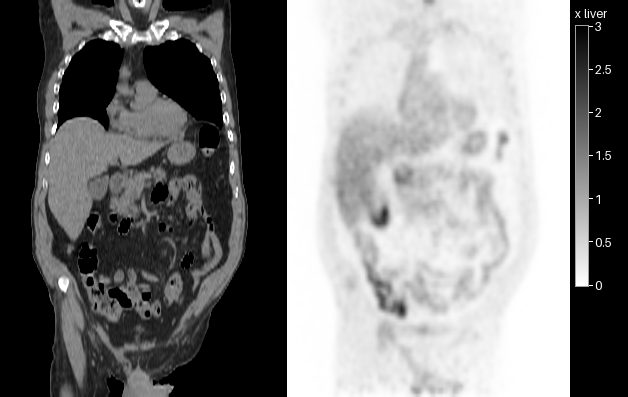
FDG PET/CT, coronal reformat; CT on the left, PET in inverted gray scale on the right.
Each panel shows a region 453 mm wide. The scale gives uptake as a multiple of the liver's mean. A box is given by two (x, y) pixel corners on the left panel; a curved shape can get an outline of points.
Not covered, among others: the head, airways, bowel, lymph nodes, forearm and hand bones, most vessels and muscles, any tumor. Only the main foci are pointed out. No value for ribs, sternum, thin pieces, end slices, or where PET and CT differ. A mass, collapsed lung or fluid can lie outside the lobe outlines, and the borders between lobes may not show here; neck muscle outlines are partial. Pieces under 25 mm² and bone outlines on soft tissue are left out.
The plane lies in the middle of the trunk.
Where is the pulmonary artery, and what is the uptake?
At (135, 81)-(155, 93); about 0.7 x liver.
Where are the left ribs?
At (177, 34)-(179, 37) and (196, 44)-(201, 52) and (210, 59)-(215, 65) and (217, 75)-(222, 80) and (221, 94)-(225, 102) and (223, 113)-(228, 124) and (228, 131)-(232, 140) and (230, 163)-(233, 171).
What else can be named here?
Liver: (48, 119)-(164, 240); mean uptake on this slice 0.9 times the whole liver's mean
Right atrium: (105, 94)-(127, 133); about 0.7 x liver
Pancreas: outline (150, 169) (162, 169) (165, 172) (164, 180) (153, 180) (151, 174) (144, 174) (143, 177) (139, 177) (135, 184) (134, 197) (135, 208) (138, 209) (138, 212) (132, 218) (127, 218) (126, 215) (119, 215) (116, 209) (112, 208) (112, 203) (120, 199) (129, 178) (132, 178) (133, 175) (138, 175) (139, 172) (149, 172); about 0.7 x liver
Right iliopsoas muscle: (70, 300)-(82, 327)
Middle lobe of the right lung: (59, 97)-(110, 127); about 0.4 x liver
Sternum: (131, 31)-(151, 43)
Left ventricle: (155, 103)-(182, 133); about 0.6 x liver
Upper lobe of the right lung: (59, 41)-(124, 99); about 0.2 x liver
Right ribs: (100, 31)-(106, 37) and (79, 41)-(83, 49) and (65, 56)-(69, 65) and (59, 69)-(63, 77) and (54, 84)-(58, 93) and (54, 103)-(58, 112) and (52, 122)-(55, 133) and (45, 153)-(48, 165) and (43, 178)-(47, 187)
Upper lobe of the left lung: (144, 41)-(221, 124); about 0.2 x liver
Aorta: (119, 84)-(128, 93) and (120, 69)-(128, 77)
Heart muscle: (146, 100)-(187, 137); about 0.8 x liver
Right ventricle: (126, 94)-(156, 140); about 0.7 x liver
Right iliac bone: (59, 278)-(68, 290)
Stomach with its contents: (166, 141)-(195, 165); about 0.7 x liver
Right clavicle: (111, 22)-(131, 40); about 0.5 x liver
Left clavicle: (151, 22)-(168, 40); about 0.6 x liver
Portal or splenic vein: (137, 175)-(149, 187) and (110, 159)-(117, 165)
Gallbladder: (88, 175)-(108, 199); about 0.4 x liver
Further areas of uptake in the abdomen or pelvis: (89, 209)-(99, 224) and (110, 303)-(116, 315); brightest of these: up to 2.5 x liver.